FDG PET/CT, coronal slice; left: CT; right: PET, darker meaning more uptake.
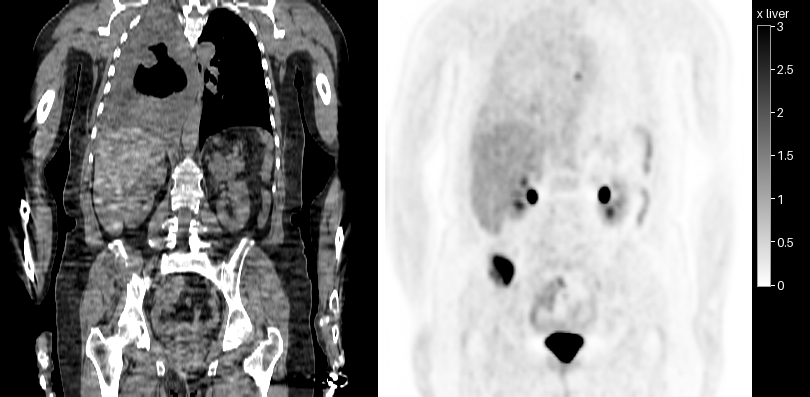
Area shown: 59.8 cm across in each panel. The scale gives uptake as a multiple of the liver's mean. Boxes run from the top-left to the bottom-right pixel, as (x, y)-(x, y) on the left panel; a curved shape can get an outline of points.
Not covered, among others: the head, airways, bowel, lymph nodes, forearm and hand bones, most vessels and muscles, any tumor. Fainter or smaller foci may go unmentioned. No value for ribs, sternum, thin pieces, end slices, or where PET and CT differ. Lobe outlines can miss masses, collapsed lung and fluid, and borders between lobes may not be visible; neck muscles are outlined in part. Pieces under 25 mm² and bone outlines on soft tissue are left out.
The plane lies in the middle of the trunk.
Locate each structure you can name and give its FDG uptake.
Right adrenal gland: (162, 156)-(163, 162). Urinary bladder: (166, 344)-(177, 346). The left kidney is at (211, 166)-(249, 230), mean uptake 0.8 times the liver's. Right kidney, (124, 166)-(166, 224), mean uptake 1.2 times the liver's. Liver, (94, 125)-(164, 233), mean uptake on this slice 1.0 times the whole liver's mean. Left lower lobe, (200, 78)-(271, 146) and (205, 72)-(208, 80), mean uptake 0.2 times the liver's. Right lower lobe at (159, 69)-(167, 87) and (171, 72)-(173, 77). Left upper lobe, (198, 9)-(263, 83), mean uptake 0.2 times the liver's. Right upper lobe at (145, 75)-(158, 83) and (157, 63)-(167, 71). Pancreas at (230, 159)-(243, 171). Spleen: (260, 131)-(269, 149). Aorta (182, 100)-(202, 149) and (197, 41)-(214, 65): mean uptake 0.7 times the liver's. Pulmonary artery at (209, 66)-(216, 71). The left deep back muscles are at (201, 0)-(209, 2). Right deep back muscles at (173, 0)-(186, 5). Left gluteus maximus at (283, 313)-(286, 321). Left gluteus medius (243, 250)-(286, 327): mean uptake 0.2 times the liver's. Right gluteus medius, (83, 250)-(116, 330), mean uptake 0.3 times the liver's. Left gluteus minimus at outline (244, 300) (246, 300) (250, 308) (253, 309) (254, 315) (257, 316) (258, 319) (260, 319) (261, 324) (257, 324) (257, 322) (254, 321) (253, 318) (251, 318) (251, 316) (247, 312) (247, 306) (245, 305). Right gluteus minimus: outline (118, 284) (123, 284) (125, 302) (118, 321) (112, 327) (106, 327) (113, 318) (114, 309) (116, 308). Left psoas: (202, 197)-(218, 230). Right psoas, outline (168, 184) (167, 208) (162, 221) (157, 225) (154, 237) (149, 237) (149, 228) (154, 213) (162, 202) (162, 197), mean uptake 0.3 times the liver's. Right iliopsoas at (129, 250)-(140, 271). The left ilium and acetabulum are at (220, 238)-(253, 349), mean uptake 0.3 times the liver's. Left ischium: (208, 359)-(216, 374). Right ilium and acetabulum, (119, 275)-(149, 349), mean uptake 0.5 times the liver's. Right ilium at (108, 241)-(127, 262). The right inferior pubic (ischiopubic) ramus and ischium are at (157, 359)-(164, 374). The sacrum is at (161, 253)-(222, 283), mean uptake 0.5 times the liver's. Left femur, (244, 328)-(282, 396) and (238, 328)-(251, 340), mean uptake 0.2 times the liver's. Right femur, (86, 322)-(140, 396), mean uptake 0.3 times the liver's. Left humerus, (316, 75)-(330, 105), mean uptake 0.2 times the liver's. Right humerus, (37, 91)-(53, 124), mean uptake 0.3 times the liver's. Left scapula: outline (267, 0) (275, 0) (273, 21) (279, 31) (284, 31) (283, 37) (274, 37) (272, 19) (265, 12) (261, 12) (260, 8) (247, 8) (246, 5) (237, 5) (237, 3) (248, 3) (249, 6) (265, 6). Right scapula: outline (113, 0) (119, 0) (120, 3) (140, 3) (141, 0) (148, 0) (148, 2) (145, 2) (144, 5) (129, 5) (128, 8) (122, 8) (121, 12) (110, 22) (108, 37) (102, 37) (99, 28) (108, 27) (108, 22) (115, 8). Vertebrae (parts of 9 levels), (190, 0)-(199, 5) and (198, 0)-(216, 12) and (182, 6)-(191, 12) and (185, 19)-(202, 33) and (187, 34)-(199, 43) and (176, 159)-(198, 171) and (172, 175)-(202, 196) and (171, 197)-(199, 212) and (162, 219)-(177, 230) and (190, 219)-(205, 230) and (149, 231)-(175, 246) and (190, 231)-(209, 249), mean uptake 0.5 times the liver's. The right ribs are at (179, 16)-(183, 24) and (130, 19)-(137, 27) and (121, 34)-(126, 43) and (113, 50)-(119, 58) and (108, 66)-(113, 74) and (104, 84)-(109, 93) and (97, 103)-(102, 115) and (91, 128)-(95, 140) and (89, 153)-(92, 162). Left ribs: (223, 3)-(238, 12) and (204, 16)-(206, 24) and (250, 22)-(256, 33) and (258, 44)-(263, 52) and (262, 59)-(266, 71) and (265, 78)-(270, 90) and (269, 97)-(273, 105) and (270, 116)-(274, 127) and (275, 134)-(278, 146) and (277, 159)-(279, 168) and (273, 184)-(275, 187).
On PET there is increased uptake at (167, 331)-(205, 362), in or next to the urinary bladder (peak above 3 times the liver's mean, the top of the scale). Increased uptake in or close to the left kidney lies at (220, 188)-(232, 202) and (229, 209)-(234, 215); brightest of these: peak above 3 times the liver's mean, the top of the scale. Increased uptake in or close to the right kidney lies at (137, 200)-(144, 208), (144, 181)-(147, 183) and (149, 191)-(159, 202); highest among them: peak above 3 times the liver's mean, the top of the scale.
Further areas of uptake in the abdomen or pelvis: (115, 256)-(135, 283); peak above 3 times the liver's mean, the top of the scale.